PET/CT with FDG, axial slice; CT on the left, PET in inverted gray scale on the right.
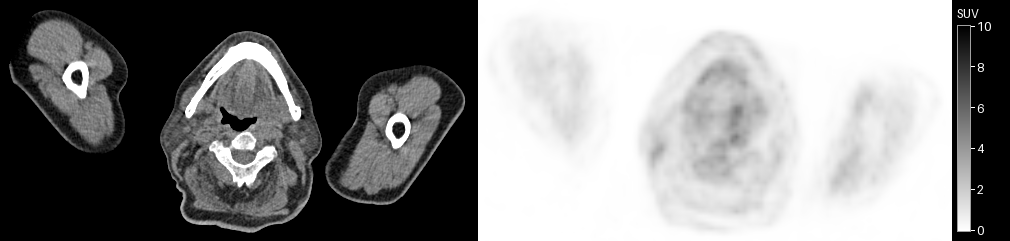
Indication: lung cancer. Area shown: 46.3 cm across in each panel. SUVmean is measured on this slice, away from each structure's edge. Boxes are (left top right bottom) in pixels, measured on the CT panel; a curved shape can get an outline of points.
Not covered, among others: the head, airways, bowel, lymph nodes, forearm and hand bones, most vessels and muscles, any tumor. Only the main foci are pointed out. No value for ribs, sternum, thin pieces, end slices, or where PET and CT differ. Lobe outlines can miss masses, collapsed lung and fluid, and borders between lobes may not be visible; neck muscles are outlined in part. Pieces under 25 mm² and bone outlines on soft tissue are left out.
Level of the upper cervical spine.
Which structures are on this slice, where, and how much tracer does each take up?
Anatomy and uptake:
Left humerus: (386 113 409 148); SUVmean 0.7
Right humerus: (63 61 88 98); SUVmean 1.0
Cervical vertebrae (parts of two levels): (231 132 254 148) and outline 214,142 222,143 238,165 248,165 257,154 273,154 273,157 256,172 250,184 245,181 238,185 231,171 209,148 and (258 146 274 153); SUVmean 2.8
A focus of increased uptake lies at the level of the upper neck, left of the midline, next to the spine, at (253 133 261 142); peak SUV 5.1 in this picture. At the edge of a vertebra, degenerative change or muscle can take up FDG; infection, inflammation or a tumor can look the same.